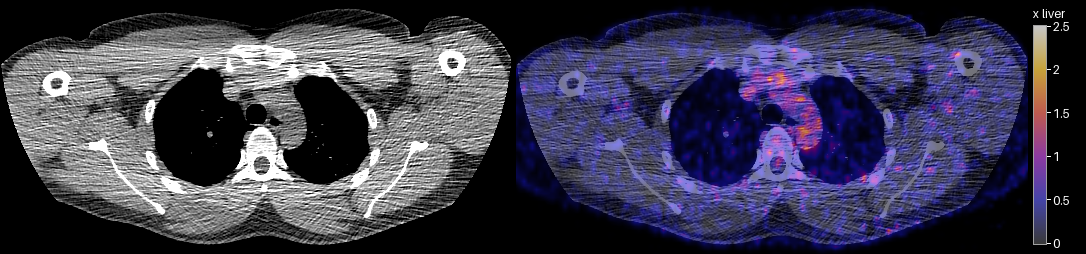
18F-FDG PET/CT, axial view; left: CT; right: fused PET/CT.
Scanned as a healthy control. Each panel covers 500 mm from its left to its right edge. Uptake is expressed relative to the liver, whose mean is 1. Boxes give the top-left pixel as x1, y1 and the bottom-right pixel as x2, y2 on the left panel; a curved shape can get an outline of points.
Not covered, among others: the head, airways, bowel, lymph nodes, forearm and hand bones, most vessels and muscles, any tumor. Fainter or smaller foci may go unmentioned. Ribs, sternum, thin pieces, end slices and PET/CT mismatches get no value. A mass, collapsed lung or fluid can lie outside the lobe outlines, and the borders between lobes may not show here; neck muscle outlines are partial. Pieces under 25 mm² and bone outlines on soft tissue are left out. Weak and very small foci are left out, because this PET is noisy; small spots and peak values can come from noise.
Chest.
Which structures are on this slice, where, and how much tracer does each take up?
Left upper lobe, x1=284 y1=78 x2=367 y2=183, mean uptake 0.3 times the liver's. The right upper lobe is at x1=155 y1=72 x2=254 y2=185, mean uptake 0.3 times the liver's. Aorta x1=270 y1=95 x2=306 y2=143: mean uptake 1.0 times the liver's. The left deep back muscles are at x1=269 y1=181 x2=299 y2=206, mean uptake 0.5 times the liver's. Right deep back muscles, x1=226 y1=181 x2=259 y2=208, mean uptake 0.3 times the liver's. Left clavicle at x1=287 y1=63 x2=298 y2=77. Right clavicle at x1=225 y1=57 x2=234 y2=71. Left humerus, x1=438 y1=49 x2=465 y2=76, mean uptake 0.2 times the liver's. The right humerus is at x1=43 y1=71 x2=70 y2=95, mean uptake 0.3 times the liver's. Left scapula: outline 414,141 425,142 427,146 410,156 399,179 374,202 367,216 366,213 372,200 392,183 403,168. The right scapula is at outline 101,139 105,141 110,157 119,171 145,197 159,204 163,212 159,212 120,177 104,152 90,148 90,142. The sternum is at x1=230 y1=44 x2=295 y2=67. Vertebrae (parts of two levels) at x1=252 y1=127 x2=271 y2=137 and x1=232 y1=141 x2=293 y2=181 and x1=261 y1=185 x2=265 y2=191. Right ribs at x1=192 y1=58 x2=207 y2=69 and x1=146 y1=101 x2=154 y2=121 and x1=237 y1=151 x2=245 y2=168 and x1=146 y1=152 x2=157 y2=169 and x1=163 y1=178 x2=185 y2=192. Left ribs: x1=318 y1=64 x2=336 y2=80 and x1=368 y1=110 x2=376 y2=128 and x1=371 y1=150 x2=377 y2=164 and x1=277 y1=151 x2=286 y2=167 and x1=351 y1=170 x2=367 y2=186.